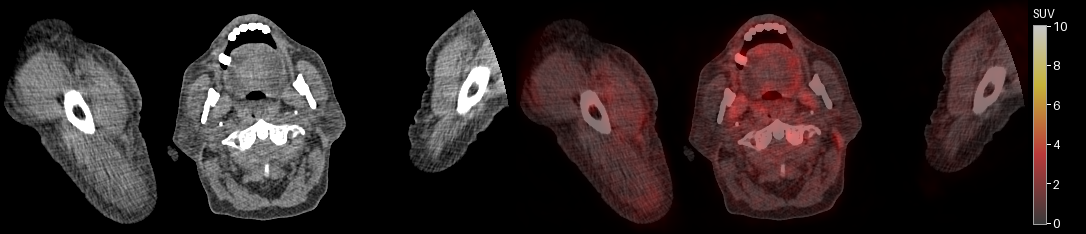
FDG PET/CT, axial slice; left: CT; right: fused PET/CT.
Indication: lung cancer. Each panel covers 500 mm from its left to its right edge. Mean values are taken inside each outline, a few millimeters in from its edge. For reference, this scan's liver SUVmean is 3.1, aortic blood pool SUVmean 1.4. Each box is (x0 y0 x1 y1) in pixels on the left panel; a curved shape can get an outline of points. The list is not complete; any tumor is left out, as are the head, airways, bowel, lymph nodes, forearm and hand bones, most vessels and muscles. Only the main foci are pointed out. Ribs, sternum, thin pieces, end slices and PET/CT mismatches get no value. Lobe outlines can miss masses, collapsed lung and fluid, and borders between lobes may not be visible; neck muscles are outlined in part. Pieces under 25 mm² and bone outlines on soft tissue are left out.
Level of the upper cervical spine.
Left humerus, (457 66 490 113), SUVmean 0.9. Right humerus, (64 89 94 134), SUVmean 1.1. The cervical vertebrae (parts of two levels) are at outline 260,120 275,126 299,126 303,133 294,136 288,130 285,142 277,144 272,141 269,128 260,125 248,147 241,147 237,138 233,142 236,147 223,144 232,132 243,131 and (257 126 267 138), SUVmean 2.0.